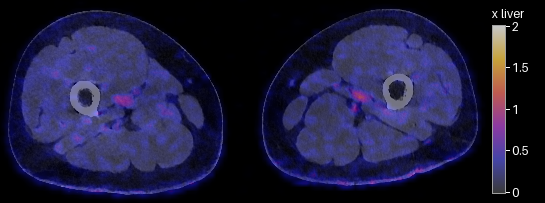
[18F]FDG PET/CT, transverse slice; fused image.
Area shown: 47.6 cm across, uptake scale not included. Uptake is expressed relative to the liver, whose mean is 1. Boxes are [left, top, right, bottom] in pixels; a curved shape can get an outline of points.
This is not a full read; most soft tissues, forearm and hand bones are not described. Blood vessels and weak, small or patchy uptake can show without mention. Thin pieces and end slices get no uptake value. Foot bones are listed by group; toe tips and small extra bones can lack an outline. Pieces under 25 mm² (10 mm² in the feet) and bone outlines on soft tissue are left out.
Thighs.
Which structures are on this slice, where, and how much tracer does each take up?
| Structure | Location | Uptake |
|---|---|---|
| left femur | [382, 73, 414, 109] | mean uptake 0.1 times the liver's |
| right femur | [69, 79, 99, 116] | mean uptake 0.1 times the liver's |